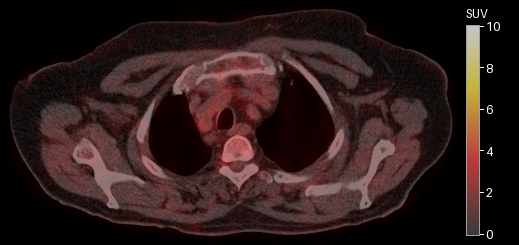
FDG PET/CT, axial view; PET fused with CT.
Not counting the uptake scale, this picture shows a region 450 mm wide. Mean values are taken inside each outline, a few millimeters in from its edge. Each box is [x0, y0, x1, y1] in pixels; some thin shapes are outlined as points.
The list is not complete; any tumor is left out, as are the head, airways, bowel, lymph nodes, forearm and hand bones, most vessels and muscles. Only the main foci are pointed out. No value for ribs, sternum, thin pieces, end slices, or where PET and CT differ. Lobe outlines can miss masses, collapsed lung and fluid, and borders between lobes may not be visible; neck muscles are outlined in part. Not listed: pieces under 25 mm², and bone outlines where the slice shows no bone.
Thoracic level.
Anatomy and uptake:
- Upper lobe of the left lung: [256, 76, 332, 170]; mean SUV 0.5
- Upper lobe of the right lung: [150, 96, 211, 173]; mean SUV 0.4
- Left paraspinal muscles: [244, 177, 277, 202]; mean SUV 0.8
- Right paraspinal muscles: [199, 177, 234, 204]; mean SUV 0.8
- Left scapula: outline 380,139 390,140 394,150 377,165 367,189 369,205 360,206 362,193 358,189 314,192 316,187 339,182 342,178 343,181 345,177 347,182 349,178 350,181 363,175; mean SUV 0.9
- Right scapula: outline 84,138 96,148 109,169 133,175 138,183 146,183 140,186 133,180 114,181 109,188 117,206 109,206 106,195 95,182 93,168 73,157 75,146; mean SUV 1.2
- Sternum: [201, 52, 264, 81]
- Vertebrae (parts of two levels): [223, 136, 252, 161] and [219, 165, 257, 187] and [261, 172, 271, 181]; mean SUV 2.2
- Right ribs: [173, 69, 188, 93] and [136, 105, 152, 142] and [142, 157, 166, 178]
- Left ribs: [290, 60, 332, 111] and [327, 129, 343, 159] and [275, 173, 305, 181]